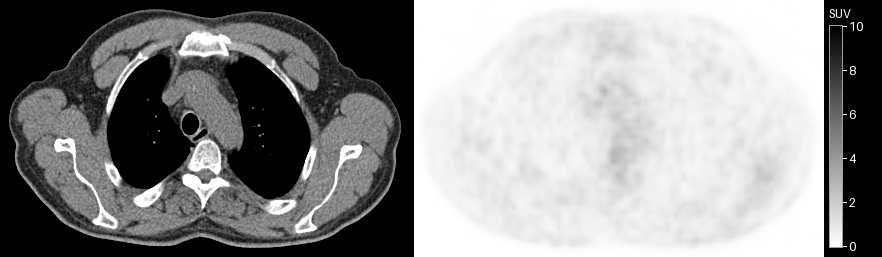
FDG PET/CT, axial view; left: CT; right: PET, darker meaning more uptake.
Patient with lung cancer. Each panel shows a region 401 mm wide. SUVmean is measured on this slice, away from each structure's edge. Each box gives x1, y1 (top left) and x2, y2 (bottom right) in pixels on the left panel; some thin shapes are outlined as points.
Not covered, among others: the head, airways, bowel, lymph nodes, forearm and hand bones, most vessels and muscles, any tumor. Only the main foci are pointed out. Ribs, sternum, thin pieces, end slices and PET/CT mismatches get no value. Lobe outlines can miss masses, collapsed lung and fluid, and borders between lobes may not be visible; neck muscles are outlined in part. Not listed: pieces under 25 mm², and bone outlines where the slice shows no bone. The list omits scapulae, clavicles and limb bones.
The slice passes through the chest.
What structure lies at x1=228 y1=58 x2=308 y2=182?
Left upper lobe, SUVmean 0.6.
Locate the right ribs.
Outline 138,54 142,54 147,59 140,62 125,78 114,98 110,113 107,113 107,103 118,78 and x1=106 y1=165 x2=120 y2=185 and x1=135 y1=183 x2=160 y2=205.
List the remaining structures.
Left ribs: x1=268 y1=60 x2=299 y2=102 and x1=301 y1=148 x2=314 y2=179 and x1=265 y1=200 x2=294 y2=213
Right upper lobe: x1=107 y1=57 x2=191 y2=187; SUVmean 0.6
Right deep back muscles: x1=164 y1=189 x2=199 y2=216; SUVmean 0.9
Aorta: x1=189 y1=81 x2=240 y2=147; SUVmean 1.5
Sternum: x1=179 y1=31 x2=228 y2=56
Vertebra: x1=189 y1=140 x2=220 y2=173 and outline 191,175 203,185 217,177 228,181 230,185 215,188 208,195 207,201 201,205 200,195 183,182 184,177; SUVmean 2.1
Left deep back muscles: x1=209 y1=191 x2=243 y2=217; SUVmean 0.8
Left lower lobe: x1=229 y1=161 x2=293 y2=197; SUVmean 0.6